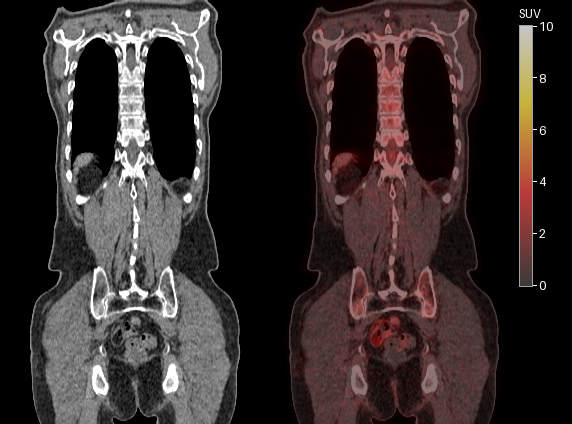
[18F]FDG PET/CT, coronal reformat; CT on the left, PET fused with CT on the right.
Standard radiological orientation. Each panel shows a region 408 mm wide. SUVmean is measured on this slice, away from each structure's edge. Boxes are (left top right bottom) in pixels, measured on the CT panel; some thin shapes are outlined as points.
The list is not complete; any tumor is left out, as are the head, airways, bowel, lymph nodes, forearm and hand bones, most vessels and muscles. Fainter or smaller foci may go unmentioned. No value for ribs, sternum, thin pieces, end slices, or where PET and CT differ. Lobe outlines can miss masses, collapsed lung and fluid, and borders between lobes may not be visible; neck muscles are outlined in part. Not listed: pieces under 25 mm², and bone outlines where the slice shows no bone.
The plane lies in the back part of the trunk.
On this slice:
Liver: (74 152 91 166)
Left lower lobe: (145 38 193 179); SUVmean 0.2
Right lower lobe: (72 43 116 173); SUVmean 0.2
Right upper lobe: (87 39 101 46)
Left deep back muscles: (137 176 177 288) and (132 17 150 35); SUVmean 0.8
Right deep back muscles: (85 182 131 288) and (107 17 125 35); SUVmean 0.8
Left gluteus maximus: (176 276 227 423); SUVmean 0.7
Right gluteus maximus: (46 274 91 423); SUVmean 0.7
Left ilium: (157 266 176 316); SUVmean 1.6
Left ischium: (162 364 177 393); SUVmean 0.8
Left hip bone: (165 347 168 354)
Right ilium: (91 266 109 318); SUVmean 1.4
Right ischium: (93 366 107 395); SUVmean 0.7
Sacrum: (104 283 164 316); SUVmean 0.8
Left scapula: outline 203,9 207,9 208,18 195,34 197,41 195,55 203,71 201,89 198,85 198,81 201,78 201,69 195,59 195,41 191,35 176,33 174,24 182,32 191,32 192,34 198,27; SUVmean 1.0
Right scapula: outline 56,30 61,30 64,37 70,41 80,38 83,32 80,40 67,49 69,67 66,72 66,51 64,46 54,40; SUVmean 1.0
Vertebrae (parts of 15 levels): (126 11 130 16) and (126 24 131 33) and (110 30 150 46) and (135 45 139 63) and (121 47 125 65) and (119 68 142 82) and (119 84 142 98) and (119 99 142 113) and (121 116 142 130) and (133 131 144 145) and (122 133 130 145) and (120 150 144 175) and (119 171 125 183) and (140 171 145 183) and (131 184 135 198) and (133 206 139 220) and (133 223 137 237) and (131 255 134 264) and (129 270 133 279); SUVmean 2.1
Right ribs: outline 96,34 107,34 109,36 109,40 104,40 103,38 99,37 92,38 86,44 76,50 76,45 79,41 82,39 92,38 and (115 47 120 57) and (70 62 76 72) and (118 64 120 72) and (68 81 74 93) and (68 99 72 112) and (67 122 70 134) and (117 133 120 140) and (65 144 69 158) and (115 150 119 160) and (66 169 70 181) and (76 195 88 203)
Left ribs: outline 154,28 157,30 167,30 168,32 172,32 182,39 183,44 178,40 169,37 160,37 159,35 154,35 152,37 151,32 and (141 47 147 55) and (185 54 192 67) and (140 62 144 72) and (190 75 195 87) and (192 94 197 106) and (194 114 198 128) and (143 114 144 119) and (144 131 148 140) and (197 139 201 151) and (146 154 153 164) and (193 167 198 179) and (183 193 189 202)